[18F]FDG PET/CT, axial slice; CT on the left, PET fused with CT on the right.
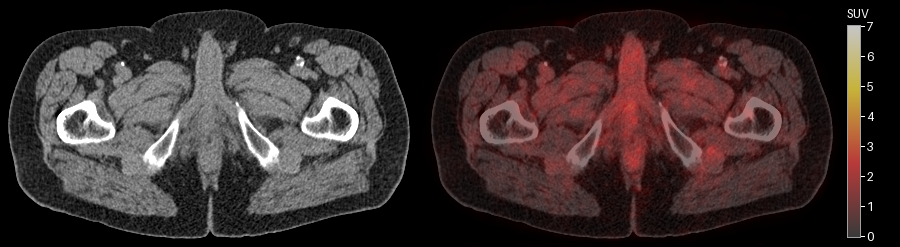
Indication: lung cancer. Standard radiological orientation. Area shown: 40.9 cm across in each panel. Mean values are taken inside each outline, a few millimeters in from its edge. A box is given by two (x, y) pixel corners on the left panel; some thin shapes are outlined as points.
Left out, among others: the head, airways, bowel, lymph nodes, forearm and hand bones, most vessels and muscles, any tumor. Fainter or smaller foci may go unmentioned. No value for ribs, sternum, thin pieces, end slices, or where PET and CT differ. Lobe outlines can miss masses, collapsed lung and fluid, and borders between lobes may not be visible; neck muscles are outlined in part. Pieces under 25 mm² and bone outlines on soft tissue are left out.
The slice passes through the pelvis.
[{"structure": "left gluteus maximus", "location": "(252, 152)-(367, 213)", "uptake": "mean SUV 0.6"}, {"structure": "right gluteus maximus", "location": "(52, 152)-(173, 214)", "uptake": "mean SUV 0.5"}, {"structure": "left ischiopubic ramus and ischium", "location": "outline (235, 103) (244, 110) (251, 125) (278, 149) (276, 162) (263, 166) (249, 149)", "uptake": "mean SUV 0.7"}, {"structure": "right ischiopubic ramus and ischium", "location": "(143, 117)-(179, 168)", "uptake": "mean SUV 0.6"}, {"structure": "left femur", "location": "(302, 97)-(358, 141)", "uptake": "mean SUV 0.6"}, {"structure": "right femur", "location": "(56, 100)-(114, 144)", "uptake": "mean SUV 0.6"}]